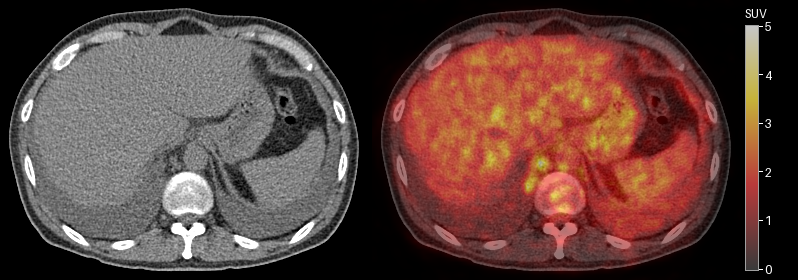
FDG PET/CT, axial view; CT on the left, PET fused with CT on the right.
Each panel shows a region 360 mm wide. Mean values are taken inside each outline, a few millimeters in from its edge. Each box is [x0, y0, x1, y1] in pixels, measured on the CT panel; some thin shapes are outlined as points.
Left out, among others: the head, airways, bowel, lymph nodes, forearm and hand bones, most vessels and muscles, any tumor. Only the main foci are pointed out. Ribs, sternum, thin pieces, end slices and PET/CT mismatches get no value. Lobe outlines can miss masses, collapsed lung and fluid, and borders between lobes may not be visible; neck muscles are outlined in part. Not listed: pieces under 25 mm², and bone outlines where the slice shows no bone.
The slice passes through the abdomen.
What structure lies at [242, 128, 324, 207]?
Spleen, SUVmean 2.2.
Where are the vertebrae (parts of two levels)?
At [171, 173, 205, 186] and [177, 210, 191, 212] and outline 172,227 181,227 188,231 194,227 204,228 204,232 198,233 190,241 190,257 183,257 185,239 179,233 172,232.
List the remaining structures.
Aorta: [184, 143, 207, 170]; SUVmean 2.1
Left ribs: [333, 100, 344, 121] and [339, 153, 346, 179] and [291, 220, 313, 242] and [236, 236, 258, 247]
Right deep back muscles: [133, 233, 183, 258]; SUVmean 0.6
Left deep back muscles: [193, 233, 243, 259]; SUVmean 0.6
Stomach: [199, 60, 273, 161]; SUVmean 2.5
Right ribs: [54, 45, 75, 69] and [22, 99, 32, 121] and [25, 154, 33, 184] and [62, 225, 87, 244] and [111, 240, 132, 249]
Inferior vena cava: [156, 130, 166, 139]
Liver: [34, 36, 249, 210]; SUVmean 2.1
Further areas of uptake in the abdomen or pelvis: [166, 160, 171, 166]; peak SUV 4.8 in this picture.